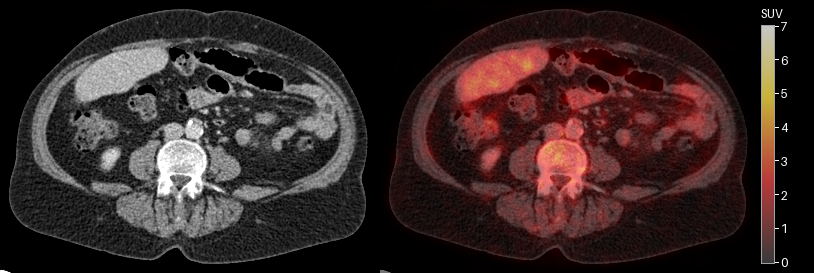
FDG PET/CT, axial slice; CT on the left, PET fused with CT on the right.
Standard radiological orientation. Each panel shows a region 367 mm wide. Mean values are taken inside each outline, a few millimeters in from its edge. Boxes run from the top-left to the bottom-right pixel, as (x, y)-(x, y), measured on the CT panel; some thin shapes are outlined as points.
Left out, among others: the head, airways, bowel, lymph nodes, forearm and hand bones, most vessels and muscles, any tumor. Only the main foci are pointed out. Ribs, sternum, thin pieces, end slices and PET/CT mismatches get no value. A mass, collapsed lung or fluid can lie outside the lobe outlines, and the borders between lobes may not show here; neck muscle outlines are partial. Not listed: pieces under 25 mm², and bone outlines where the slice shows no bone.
Abdominal level.
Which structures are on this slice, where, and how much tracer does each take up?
The right kidney is at (101, 148)-(119, 168). The liver is at (75, 48)-(166, 101), SUVmean about 2.7. Aorta, (184, 120)-(202, 138), SUVmean about 1.9, below the liver. Inferior vena cava (164, 123)-(183, 138): SUVmean about 1.7, below the liver. The left deep back muscles are at (186, 196)-(239, 235), SUVmean about 0.9. Right deep back muscles (118, 194)-(174, 233): SUVmean about 1.0. Left psoas, (211, 148)-(237, 181), SUVmean about 1.0. The right psoas is at (129, 142)-(156, 178), SUVmean about 1.1. Vertebrae (parts of two levels) (157, 140)-(223, 195) and (164, 188)-(170, 193) and (187, 189)-(193, 196): SUVmean about 2.7.